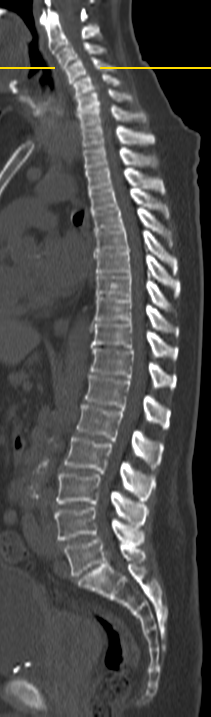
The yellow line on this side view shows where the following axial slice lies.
Level: C4.
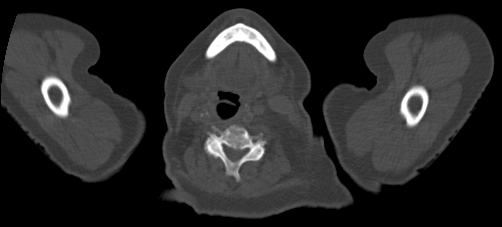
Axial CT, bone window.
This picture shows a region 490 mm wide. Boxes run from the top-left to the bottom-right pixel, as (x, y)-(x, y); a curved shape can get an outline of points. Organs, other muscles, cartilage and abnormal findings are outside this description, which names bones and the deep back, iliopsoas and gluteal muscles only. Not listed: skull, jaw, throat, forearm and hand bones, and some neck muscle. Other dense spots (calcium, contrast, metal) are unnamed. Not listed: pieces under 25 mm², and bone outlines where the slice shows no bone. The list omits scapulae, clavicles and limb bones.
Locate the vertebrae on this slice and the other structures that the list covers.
Part of C3 at (230, 126)-(243, 130). C4: (204, 126)-(266, 181).